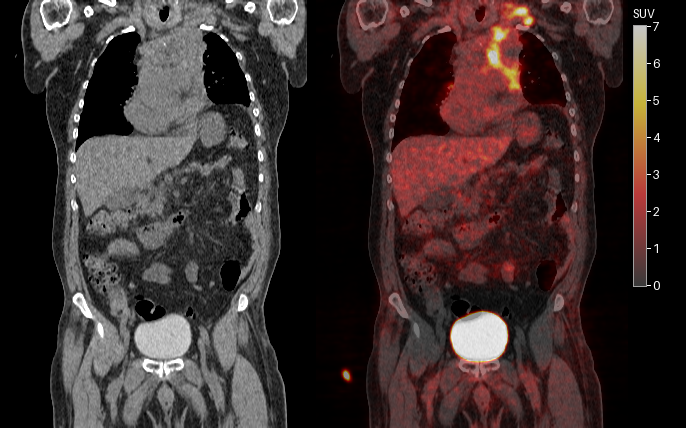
18F-FDG PET/CT, coronal reformat; CT on the left, PET fused with CT on the right.
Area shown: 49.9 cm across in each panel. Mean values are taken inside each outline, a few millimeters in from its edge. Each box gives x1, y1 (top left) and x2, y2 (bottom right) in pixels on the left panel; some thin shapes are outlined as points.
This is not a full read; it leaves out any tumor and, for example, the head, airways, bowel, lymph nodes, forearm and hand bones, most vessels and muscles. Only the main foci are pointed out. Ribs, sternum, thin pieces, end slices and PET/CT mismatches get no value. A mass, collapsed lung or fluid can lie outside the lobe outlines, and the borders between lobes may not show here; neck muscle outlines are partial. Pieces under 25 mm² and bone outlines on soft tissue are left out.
The plane lies in the middle of the trunk.
Anatomy and uptake:
- Bladder: x1=163 y1=325 x2=182 y2=352; peak above the display maximum of SUV 7
- Gallbladder: x1=105 y1=190 x2=135 y2=209; mean SUV 0.7
- Right kidney: x1=107 y1=238 x2=137 y2=254
- Liver: x1=75 y1=131 x2=196 y2=215; mean SUV 1.7
- Lower lobe of the right lung: x1=76 y1=122 x2=131 y2=147; mean SUV 0.4
- Middle lobe of the right lung: x1=80 y1=77 x2=127 y2=125; mean SUV 0.3
- Upper lobe of the left lung: x1=204 y1=34 x2=248 y2=104; mean SUV 0.4
- Upper lobe of the right lung: x1=92 y1=32 x2=138 y2=82; mean SUV 0.4
- Pancreas: x1=146 y1=190 x2=164 y2=215 and x1=183 y1=163 x2=201 y2=172; mean SUV 0.8
- Stomach with its contents: x1=199 y1=113 x2=225 y2=147; mean SUV 1.2
- Left lobe of the thyroid: x1=166 y1=4 x2=180 y2=27; mean SUV 1.1
- Right lobe of the thyroid: x1=147 y1=4 x2=165 y2=29; mean SUV 1.2
- Heart muscle: outline 191,92 198,92 203,96 205,99 204,106 195,117 178,125 176,122 187,120 196,106 193,100 185,100 185,96; mean SUV 1.1
- Left atrium: x1=165 y1=103 x2=180 y2=119
- Right atrium: x1=124 y1=92 x2=163 y2=134; mean SUV 1.4
- Left ventricle: x1=172 y1=101 x2=195 y2=121; mean SUV 1.4
- Aorta: x1=140 y1=49 x2=171 y2=106; mean SUV 1.4
- Left external iliac or femoral artery: x1=200 y1=327 x2=208 y2=343
- Right iliac artery: x1=120 y1=317 x2=126 y2=333
- Left external iliac or femoral vein: x1=197 y1=336 x2=207 y2=373
- Right external iliac or femoral vein: x1=124 y1=329 x2=129 y2=346
- Portal or splenic vein: x1=181 y1=176 x2=187 y2=181
- Pulmonary artery: x1=166 y1=69 x2=189 y2=87; mean SUV 1.6
- Left iliopsoas muscle: x1=213 y1=300 x2=237 y2=369; mean SUV 0.1
- Right iliopsoas muscle: x1=92 y1=310 x2=121 y2=376; mean SUV 0.1
- Left pubis: x1=164 y1=359 x2=182 y2=374; mean SUV 1.0
- Left iliac bone: x1=238 y1=295 x2=247 y2=311; mean SUV 0.4
- Right iliac bone: x1=73 y1=293 x2=90 y2=316 and x1=97 y1=323 x2=102 y2=335; mean SUV 0.4
- Right pubis: x1=142 y1=359 x2=162 y2=376; mean SUV 0.9
- Left clavicle: x1=225 y1=0 x2=235 y2=3
- Right clavicle: x1=100 y1=0 x2=115 y2=7
- Left humerus: x1=267 y1=0 x2=296 y2=23; mean SUV 0.4
- Right humerus: x1=40 y1=0 x2=71 y2=29; mean SUV 0.6
- Left scapula: x1=245 y1=2 x2=254 y2=12
- Right scapula: x1=84 y1=8 x2=92 y2=16
- Right ribs: x1=122 y1=26 x2=133 y2=33 and x1=106 y1=36 x2=111 y2=42 and x1=92 y1=58 x2=95 y2=65 and x1=83 y1=81 x2=87 y2=87 and x1=80 y1=99 x2=82 y2=108 and x1=74 y1=115 x2=78 y2=121 and x1=73 y1=128 x2=76 y2=138 and x1=70 y1=152 x2=74 y2=162 and x1=71 y1=175 x2=74 y2=181 and x1=71 y1=199 x2=76 y2=209
- Left ribs: x1=200 y1=24 x2=211 y2=29 and x1=220 y1=36 x2=227 y2=40 and x1=236 y1=53 x2=241 y2=59 and x1=244 y1=75 x2=249 y2=82 and x1=249 y1=92 x2=253 y2=100 and x1=253 y1=109 x2=257 y2=115 and x1=255 y1=124 x2=259 y2=136 and x1=258 y1=150 x2=262 y2=160 and x1=259 y1=173 x2=262 y2=179 and x1=256 y1=201 x2=260 y2=211
On PET there is increased uptake at x1=137 y1=312 x2=190 y2=361, in or next to the bladder (peak above the display maximum of SUV 7).
A focus of increased uptake lies in or next to an elbow, forearm or hand, at x1=27 y1=370 x2=33 y2=380; peak above the display maximum of SUV 7. Increased uptake in the chest, left of the midline covers x1=165 y1=24 x2=204 y2=89 (peak above the display maximum of SUV 7). Focal uptake in the lower neck, left of the midline, at x1=186 y1=4 x2=217 y2=25: peak above the display maximum of SUV 7. There is a focus of increased uptake in the chest, right of the midline, next to the upper lobe of the right lung and the aorta (SUV up to 3.4 here), at x1=132 y1=83 x2=137 y2=87.
There is increased uptake at x1=134 y1=317 x2=148 y2=346 (peak above the display maximum of SUV 7).